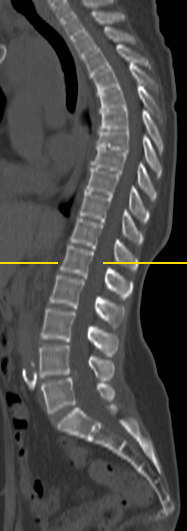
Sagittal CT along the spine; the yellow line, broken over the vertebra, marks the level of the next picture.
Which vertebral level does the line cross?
The line crosses the L1 vertebral body.
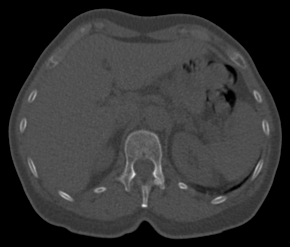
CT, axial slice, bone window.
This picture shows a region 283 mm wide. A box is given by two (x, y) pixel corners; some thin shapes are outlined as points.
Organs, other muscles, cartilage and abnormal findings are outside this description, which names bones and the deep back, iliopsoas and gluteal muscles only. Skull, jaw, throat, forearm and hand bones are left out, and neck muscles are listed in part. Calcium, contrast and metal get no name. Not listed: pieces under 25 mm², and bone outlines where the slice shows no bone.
The part of T12 is at (142, 180)-(158, 207). L1 vertebra at (115, 129)-(164, 190). Left 7th rib: (231, 54)-(244, 65). Left 8th rib at (252, 91)-(261, 100). The left 9th rib is at (262, 120)-(268, 134). The left 10th rib is at (252, 160)-(262, 179). The left 11th rib is at (212, 195)-(227, 204). Left 12th rib at (178, 182)-(187, 188). Right 7th rib at (48, 57)-(56, 65). The right 8th rib is at (28, 89)-(36, 100). The right 9th rib is at (20, 118)-(25, 131). Right 10th rib at (28, 157)-(36, 176). The right 11th rib is at (58, 191)-(71, 200). The right 12th rib is at (94, 188)-(105, 193). The left deep back muscles are at (151, 185)-(207, 219). Right deep back muscles at (82, 188)-(139, 216).